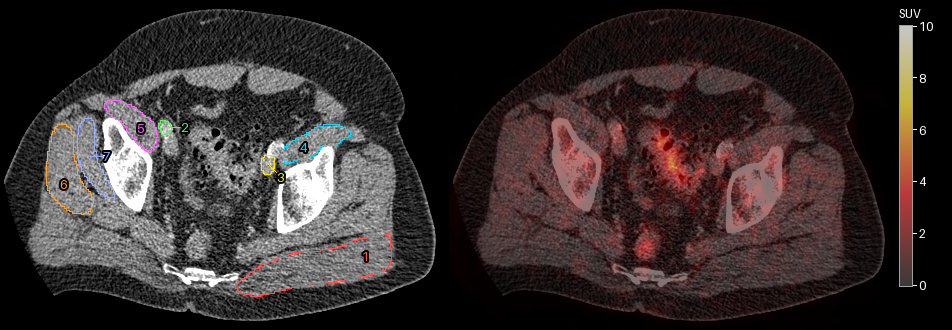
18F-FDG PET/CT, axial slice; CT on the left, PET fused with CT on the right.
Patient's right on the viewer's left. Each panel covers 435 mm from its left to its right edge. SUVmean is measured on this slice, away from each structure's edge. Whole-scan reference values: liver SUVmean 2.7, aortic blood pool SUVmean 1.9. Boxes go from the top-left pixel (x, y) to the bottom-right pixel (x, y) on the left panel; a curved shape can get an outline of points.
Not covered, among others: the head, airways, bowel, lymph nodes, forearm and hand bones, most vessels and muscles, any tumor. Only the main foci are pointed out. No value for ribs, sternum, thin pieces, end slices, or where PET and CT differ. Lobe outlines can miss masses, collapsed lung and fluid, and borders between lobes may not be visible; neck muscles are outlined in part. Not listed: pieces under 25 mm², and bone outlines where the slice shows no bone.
Pelvis.
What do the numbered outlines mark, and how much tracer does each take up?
1: left gluteus maximus, SUVmean 0.5
2: right external iliac artery
3: left external iliac vein
4: left iliopsoas, SUVmean 1.0
5: right iliopsoas, SUVmean 0.8
6: right gluteus medius, SUVmean 0.8
7: right gluteus minimus, SUVmean 1.0
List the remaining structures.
Left external iliac artery: (268, 138) to (283, 156)
Right external iliac vein: (163, 132) to (176, 154)
Right gluteus maximus: (35, 195) to (165, 285); SUVmean 0.5
Left gluteus medius: (308, 160) to (391, 242); SUVmean 0.8
Left gluteus minimus: outline (348, 152) (357, 158) (353, 194) (328, 222) (311, 228) (337, 188) (341, 163); SUVmean 1.0
Left ilium and acetabulum: (277, 146) to (333, 233); SUVmean 1.3
Right ilium: (103, 118) to (151, 210); SUVmean 1.7
Sacrum: (163, 264) to (237, 285); SUVmean 0.7
There is increased uptake outside the named organs at (217, 151) to (230, 170) and (208, 136) to (215, 146) (brightest of these: peak SUV 5.7 in this picture).